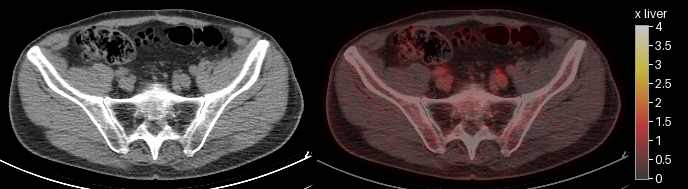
PET/CT with FDG, axial view; CT on the left, PET fused with CT on the right.
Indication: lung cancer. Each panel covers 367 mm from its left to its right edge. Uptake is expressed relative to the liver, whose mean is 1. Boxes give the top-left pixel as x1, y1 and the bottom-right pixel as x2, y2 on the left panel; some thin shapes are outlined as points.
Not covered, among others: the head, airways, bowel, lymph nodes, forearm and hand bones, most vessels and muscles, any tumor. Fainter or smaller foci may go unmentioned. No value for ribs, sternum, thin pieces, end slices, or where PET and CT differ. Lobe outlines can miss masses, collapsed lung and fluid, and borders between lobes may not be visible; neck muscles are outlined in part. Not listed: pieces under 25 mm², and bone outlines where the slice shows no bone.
The slice passes through the pelvis.
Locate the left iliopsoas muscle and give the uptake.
At x1=192 y1=43 x2=254 y2=92; about 0.2 x liver.
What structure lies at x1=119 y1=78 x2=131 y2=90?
Right iliac vein.
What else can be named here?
Right gluteus minimus: outline 29,66 32,66 53,90 74,107 67,106 42,91 31,76
Left gluteus medius: outline 276,63 283,67 285,73 284,100 278,114 271,119 221,136 212,136 215,125 222,117 251,100 264,88; about 0.2 x liver
Right iliopsoas muscle: x1=52 y1=59 x2=113 y2=95; about 0.3 x liver
Left iliac vein: x1=175 y1=74 x2=190 y2=87
Left gluteus minimus: outline 268,51 272,54 272,62 264,84 248,99 232,104 233,100 257,79
Right gluteus medius: x1=19 y1=78 x2=96 y2=137; about 0.3 x liver
Right gluteus maximus: x1=46 y1=132 x2=114 y2=164; about 0.3 x liver
Right iliac bone: outline 34,46 70,86 103,99 108,116 121,136 121,152 109,146 80,105 48,85 39,69 27,57 27,53; about 0.5 x liver
Right paraspinal muscles: x1=127 y1=144 x2=149 y2=163; about 0.3 x liver
Left iliac artery: x1=189 y1=66 x2=193 y2=73
Sacrum: x1=104 y1=85 x2=203 y2=159; about 0.4 x liver
Left iliac bone: outline 261,40 267,41 268,45 255,80 226,104 200,148 187,155 184,149 204,106 205,96 225,88 236,79; about 0.4 x liver
Left gluteus maximus: outline 255,130 263,130 264,134 253,144 202,164 194,163 195,158 211,144; about 0.2 x liver
Left paraspinal muscles: x1=160 y1=143 x2=182 y2=164; about 0.3 x liver
Right iliac artery: x1=116 y1=68 x2=127 y2=76